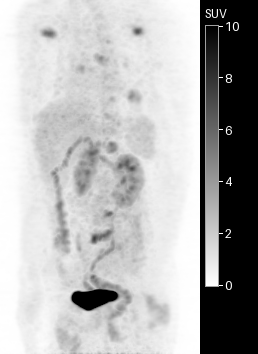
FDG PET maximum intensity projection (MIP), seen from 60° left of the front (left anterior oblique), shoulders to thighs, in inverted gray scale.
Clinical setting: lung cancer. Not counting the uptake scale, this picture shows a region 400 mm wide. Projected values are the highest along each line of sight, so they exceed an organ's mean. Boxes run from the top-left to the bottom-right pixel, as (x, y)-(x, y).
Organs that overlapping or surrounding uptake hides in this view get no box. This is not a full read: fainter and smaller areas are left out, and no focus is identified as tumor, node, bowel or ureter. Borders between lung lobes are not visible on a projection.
Organs that stand out:
- Liver: (31, 97)-(108, 198); around SUV 2.1 as projected
- Spleen: (117, 112)-(157, 168); around SUV 1.8 as projected
- Right kidney: (68, 140)-(103, 200); SUV up to 6.2 here
- Left kidney: (105, 151)-(146, 210); SUV up to 7.0 here
A focus of increased uptake lies over the spine, at (90, 229)-(113, 243); SUV up to 7.6 here. Focal uptake at the level of the chest, 17 cm left of the midline, at (131, 25)-(145, 36): SUV up to 6.6 here. There is a focus of increased uptake over the spine (SUV up to 6.1 here), at (102, 211)-(113, 218). Focal uptake at the level of the chest, 15 cm right of the midline, at (39, 28)-(57, 39): SUV up to 5.8 here. There is a focus of increased uptake over the spine (SUV up to 5.3 here), at (108, 142)-(116, 153). A focus of increased uptake lies in the chest, near the midline, at (94, 53)-(106, 66); SUV up to 4.6 here.
Further increased uptake at (56, 200)-(66, 225), (59, 229)-(68, 245), (104, 241)-(115, 255) and (66, 146)-(73, 158) (highest among them: SUV up to 5.3 here) lies outside the named organs, though on this projection it may overlap them. There is also increased uptake at (69, 274)-(120, 311) and (119, 290)-(131, 303) on this projection (highest among them: peak above the display maximum of SUV 10).